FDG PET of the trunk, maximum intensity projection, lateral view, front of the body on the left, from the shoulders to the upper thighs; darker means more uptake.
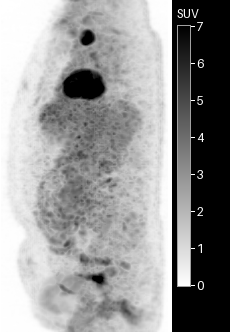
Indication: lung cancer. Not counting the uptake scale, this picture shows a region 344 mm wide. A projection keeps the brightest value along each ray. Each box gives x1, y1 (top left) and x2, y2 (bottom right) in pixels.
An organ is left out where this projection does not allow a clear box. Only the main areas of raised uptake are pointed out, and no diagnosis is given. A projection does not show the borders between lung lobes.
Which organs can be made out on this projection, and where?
Visible uptake, head to foot:
Heart: x1=53 y1=62 x2=108 y2=104; peak above SUV 7, the top of the scale
Liver: x1=36 y1=91 x2=135 y2=189; projected value about SUV 3.5
Urinary bladder: x1=68 y1=263 x2=108 y2=288; peak above SUV 7, the top of the scale
Kidney region: x1=79 y1=130 x2=126 y2=188; peak SUV 5.2 in this picture
There is a focus of increased uptake at the level of the chest (peak above SUV 7, the top of the scale), at x1=79 y1=28 x2=96 y2=46. A focus of increased uptake lies at the level of the chest, at x1=89 y1=52 x2=96 y2=59; peak SUV 4.6 in this picture.
Further areas of uptake project over the abdomen or pelvis at x1=120 y1=299 x2=131 y2=315, x1=76 y1=149 x2=88 y2=159, x1=79 y1=254 x2=89 y2=263, x1=100 y1=259 x2=110 y2=266 and x1=63 y1=239 x2=70 y2=246; brightest of these: peak SUV 5.2 in this picture.